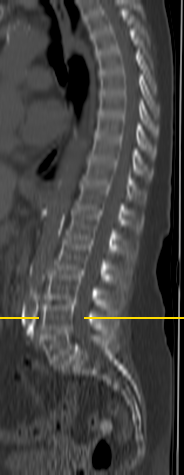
Sagittal CT along the spine; the yellow line, broken over the vertebra, marks the level of the next picture.
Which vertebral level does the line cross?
The line runs through the body of L4.
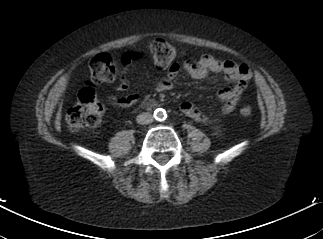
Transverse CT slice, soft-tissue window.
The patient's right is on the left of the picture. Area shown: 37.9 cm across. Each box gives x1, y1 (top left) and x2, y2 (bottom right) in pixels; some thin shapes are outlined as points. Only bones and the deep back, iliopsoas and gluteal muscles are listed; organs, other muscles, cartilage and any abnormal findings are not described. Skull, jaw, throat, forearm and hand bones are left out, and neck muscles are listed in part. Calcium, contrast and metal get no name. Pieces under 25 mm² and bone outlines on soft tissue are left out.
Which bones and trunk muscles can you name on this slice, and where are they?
[{"structure": "L4", "location": "outline 156,127 171,128 180,143 179,154 189,157 188,161 181,157 178,163 172,164 165,171 164,189 161,186 161,172 153,164 126,164 141,152 147,133"}, {"structure": "left iliac bone", "location": "x1=216 y1=142 x2=246 y2=162"}, {"structure": "right iliac bone", "location": "x1=77 y1=147 x2=113 y2=169"}, {"structure": "left paraspinal muscles", "location": "x1=169 y1=165 x2=215 y2=202"}, {"structure": "right paraspinal muscles", "location": "x1=113 y1=169 x2=158 y2=201"}, {"structure": "left psoas muscle", "location": "x1=186 y1=127 x2=208 y2=152"}, {"structure": "right psoas muscle", "location": "x1=110 y1=131 x2=134 y2=156"}]